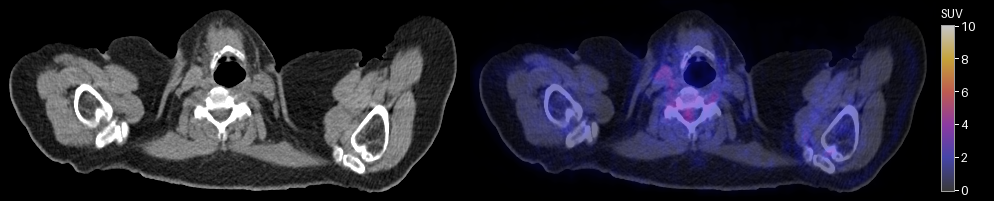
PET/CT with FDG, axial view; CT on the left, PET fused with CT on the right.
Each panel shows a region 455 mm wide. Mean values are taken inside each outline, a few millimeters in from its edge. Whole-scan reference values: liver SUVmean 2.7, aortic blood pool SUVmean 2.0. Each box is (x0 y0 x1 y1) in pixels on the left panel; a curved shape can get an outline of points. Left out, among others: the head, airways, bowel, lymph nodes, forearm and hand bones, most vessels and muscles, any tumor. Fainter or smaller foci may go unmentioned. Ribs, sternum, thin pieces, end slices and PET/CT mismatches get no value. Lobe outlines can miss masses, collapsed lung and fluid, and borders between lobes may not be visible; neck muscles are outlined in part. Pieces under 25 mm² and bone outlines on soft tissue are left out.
The slice passes through the middle of the neck.
[{"structure": "left paraspinal muscles (part)", "location": "(231 131 243 142)"}, {"structure": "right paraspinal muscles (part)", "location": "(196 132 206 139)"}, {"structure": "left clavicle", "location": "(335 149 342 159)"}, {"structure": "right clavicle", "location": "(121 123 127 137)"}, {"structure": "left humerus", "location": "(351 104 388 160)", "uptake": "mean SUV 1.5"}, {"structure": "right humerus", "location": "(74 83 111 126)", "uptake": "mean SUV 1.5"}, {"structure": "left scapula", "location": "(342 150 363 172)", "uptake": "mean SUV 1.3"}, {"structure": "right scapula", "location": "(96 120 121 146)", "uptake": "mean SUV 1.2"}, {"structure": "cervical vertebrae (parts of two levels)", "location": "(210 88 226 94) and outline 228,95 234,97 233,105 244,103 250,113 228,122 223,129 226,137 222,139 224,134 221,133 219,137 218,126 206,116 195,116 195,109 201,106 216,122 226,122 233,106 208,108 205,98 209,97 213,103 221,103"}]